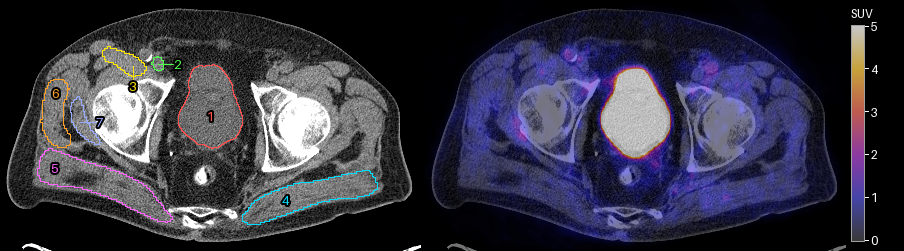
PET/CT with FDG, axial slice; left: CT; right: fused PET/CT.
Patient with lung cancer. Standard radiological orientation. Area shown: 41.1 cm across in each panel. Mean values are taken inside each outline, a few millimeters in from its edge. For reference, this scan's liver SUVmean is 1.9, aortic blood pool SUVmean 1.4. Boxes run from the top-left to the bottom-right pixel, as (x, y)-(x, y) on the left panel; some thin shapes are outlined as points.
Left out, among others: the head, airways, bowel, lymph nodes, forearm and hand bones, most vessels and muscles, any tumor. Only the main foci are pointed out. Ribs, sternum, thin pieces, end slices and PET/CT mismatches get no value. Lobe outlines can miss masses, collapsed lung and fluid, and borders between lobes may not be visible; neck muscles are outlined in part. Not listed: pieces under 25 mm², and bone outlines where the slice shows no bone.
The slice passes through the pelvis.
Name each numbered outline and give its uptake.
1: urinary bladder, peak over SUV 5, where the scale ends
2: right external iliac or femoral vein
3: right iliopsoas, SUVmean about 0.7
4: left gluteus maximus, SUVmean about 0.7
5: right gluteus maximus, SUVmean about 0.5
6: right gluteus medius, SUVmean about 0.8
7: right gluteus minimus, SUVmean about 0.8
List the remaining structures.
Left external iliac or femoral artery: (281, 60)-(293, 72)
Right external iliac or femoral artery: (140, 50)-(152, 61)
Left external iliac or femoral vein: (267, 66)-(278, 79)
Left gluteus medius: (336, 116)-(377, 170); SUVmean about 0.7
Left gluteus minimus: (322, 105)-(353, 161); SUVmean about 0.6
Left iliopsoas: (282, 66)-(332, 90); SUVmean about 0.8
Left hip bone around the acetabulum: (251, 83)-(317, 172); SUVmean about 0.4
Right hip bone around the acetabulum: (99, 79)-(173, 161); SUVmean about 0.6
Sacrum: outline (187, 207) (218, 210) (203, 216) (191, 213) (190, 218) (200, 226) (190, 227) (184, 222) (183, 210) (172, 212) (168, 210) and (222, 210)-(236, 218) and (205, 219)-(213, 224)
Left femur: (278, 96)-(331, 150); SUVmean about 0.3
Right femur: (92, 82)-(141, 136); SUVmean about 0.3